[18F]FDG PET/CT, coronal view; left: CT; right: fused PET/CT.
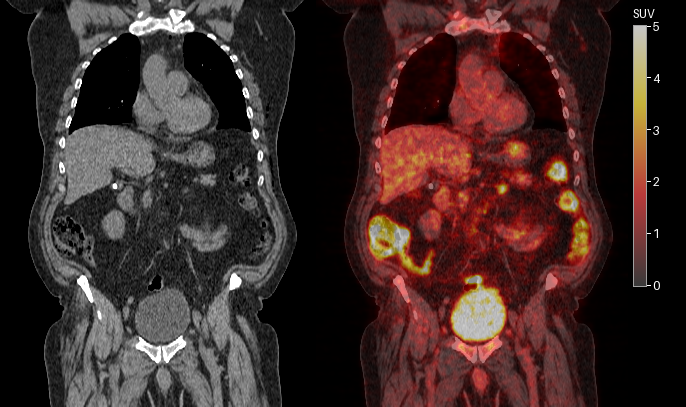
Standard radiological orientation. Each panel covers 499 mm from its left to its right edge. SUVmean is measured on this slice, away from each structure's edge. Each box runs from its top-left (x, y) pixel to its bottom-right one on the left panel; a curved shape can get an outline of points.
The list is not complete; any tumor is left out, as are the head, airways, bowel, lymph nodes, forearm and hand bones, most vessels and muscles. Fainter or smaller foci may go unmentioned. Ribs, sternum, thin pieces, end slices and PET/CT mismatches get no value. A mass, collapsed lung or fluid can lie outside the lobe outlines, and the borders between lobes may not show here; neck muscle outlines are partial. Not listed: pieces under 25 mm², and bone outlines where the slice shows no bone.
The plane lies in the middle of the trunk.
| Structure | Location | Uptake |
|---|---|---|
| urinary bladder | (135, 287) to (188, 342) | peak over SUV 5, where the scale ends |
| right kidney | (102, 210) to (123, 239) | - |
| liver | (63, 126) to (154, 203) | SUVmean about 2.0 |
| left lower lobe | (218, 113) to (249, 130) | SUVmean about 0.1, well below the liver |
| right lower lobe | (107, 120) to (120, 125) | - |
| right middle lobe | (69, 90) to (135, 130) | SUVmean about 0.4, well below the liver |
| left upper lobe | (183, 34) to (245, 119) | SUVmean about 0.4, well below the liver |
| right upper lobe | (80, 34) to (139, 95) | SUVmean about 0.4, well below the liver |
| pancreas | (200, 174) to (215, 185) and (141, 189) to (151, 207) | SUVmean about 2.0, similar to the liver |
| stomach | (171, 141) to (213, 168) | SUVmean about 1.7; in or next to it: peak SUV 4.4 in this picture |
| myocardium | outline (181, 94) (201, 96) (211, 107) (212, 115) (208, 125) (198, 132) (178, 134) (169, 130) (165, 113) (168, 114) (175, 126) (183, 129) (196, 128) (205, 119) (206, 111) (204, 105) (198, 100) (181, 102) (177, 98) | SUVmean about 1.0, below the liver |
| right atrium | (131, 90) to (163, 132) | SUVmean about 1.2, below the liver |
| left ventricle | (165, 98) to (205, 128) | SUVmean about 1.5, below the liver |
| aorta | (143, 56) to (170, 108) | SUVmean about 1.4, below the liver |
| left iliac or femoral artery | (197, 311) to (201, 318) | - |
| left femoral artery | (208, 347) to (211, 352) | - |
| right iliac artery | (127, 296) to (132, 303) | - |
| left external iliac or femoral vein | outline (193, 311) (196, 311) (196, 316) (199, 319) (199, 333) (201, 334) (201, 338) (203, 339) (203, 344) (206, 351) (205, 353) (200, 352) (199, 348) (200, 334) (197, 331) (197, 328) (193, 322) (192, 316) | - |
| right iliac vein | (122, 306) to (128, 322) | - |
| portal and splenic vein | (121, 167) to (139, 177) and (192, 178) to (196, 181) | - |
| main pulmonary artery | (167, 71) to (187, 93) | SUVmean about 1.2, below the liver |
| left iliopsoas | (205, 285) to (231, 346) | SUVmean about 0.9 |
| right iliopsoas | (93, 291) to (119, 357) | SUVmean about 1.0 |
| left pubic bone | (162, 336) to (184, 361) | SUVmean about 2.0 |
| left ilium | (230, 272) to (240, 288) | SUVmean about 1.1 |
| right pubic bone | (136, 338) to (160, 361) | SUVmean about 2.0 |
| right ilium | (77, 276) to (92, 301) | SUVmean about 1.7 |
| left clavicle | (169, 9) to (184, 23) | SUVmean about 0.8 |
| right clavicle | (138, 13) to (142, 18) | - |
| sternum | (141, 17) to (173, 35) | - |
| right ribs | (129, 24) to (131, 33) and (108, 38) to (115, 42) and (93, 49) to (99, 53) and (82, 62) to (88, 68) and (75, 79) to (81, 89) and (71, 98) to (76, 108) and (65, 116) to (70, 127) and (60, 139) to (64, 147) and (59, 163) to (64, 172) | - |
| left ribs | (185, 21) to (193, 31) and (207, 34) to (215, 38) and (220, 45) to (228, 50) and (230, 56) to (236, 61) and (235, 69) to (241, 78) and (243, 88) to (248, 98) and (247, 107) to (251, 117) and (253, 129) to (257, 140) and (258, 150) to (262, 160) and (258, 176) to (262, 185) | - |
There is also increased uptake at (53, 223) to (92, 252), (232, 163) to (249, 179), (247, 193) to (260, 209), (65, 248) to (77, 256) and (104, 261) to (112, 273) (highest among them: peak over SUV 5, where the scale ends), outside the named organs. Uptake is also increased at (150, 276) to (165, 282) (peak over SUV 5, where the scale ends).